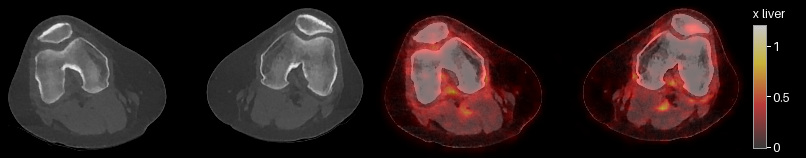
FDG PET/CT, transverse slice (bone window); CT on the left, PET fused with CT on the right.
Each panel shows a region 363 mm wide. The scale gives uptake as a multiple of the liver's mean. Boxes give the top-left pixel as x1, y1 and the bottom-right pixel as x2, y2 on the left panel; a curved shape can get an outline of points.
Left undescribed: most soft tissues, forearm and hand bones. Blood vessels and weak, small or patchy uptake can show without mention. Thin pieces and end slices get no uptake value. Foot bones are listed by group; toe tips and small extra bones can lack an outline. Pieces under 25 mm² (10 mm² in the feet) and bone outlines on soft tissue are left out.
Level of the knees.
Left femur x1=260 y1=30 x2=337 y2=95: mean uptake 0.1 times the liver's. Right femur x1=34 y1=38 x2=109 y2=103: mean uptake 0.1 times the liver's. Left patella x1=297 y1=14 x2=333 y2=36: mean uptake 0.2 times the liver's. The right patella is at x1=39 y1=23 x2=70 y2=42, mean uptake 0.2 times the liver's.